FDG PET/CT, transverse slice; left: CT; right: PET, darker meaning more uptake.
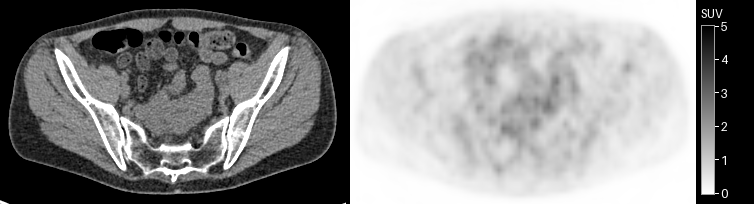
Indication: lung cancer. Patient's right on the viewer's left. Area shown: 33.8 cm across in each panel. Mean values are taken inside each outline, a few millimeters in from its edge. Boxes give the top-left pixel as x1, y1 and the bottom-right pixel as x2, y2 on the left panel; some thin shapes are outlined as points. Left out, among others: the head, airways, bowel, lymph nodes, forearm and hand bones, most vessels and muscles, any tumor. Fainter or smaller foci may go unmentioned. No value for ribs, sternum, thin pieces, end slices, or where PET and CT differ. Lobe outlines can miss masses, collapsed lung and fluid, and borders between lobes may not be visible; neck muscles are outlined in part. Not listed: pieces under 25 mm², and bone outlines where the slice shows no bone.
Pelvic level.
Anatomy and uptake:
Left iliac artery: x1=219 y1=71 x2=224 y2=80
Right iliac artery: x1=120 y1=74 x2=127 y2=82
Left iliac vein: x1=219 y1=81 x2=229 y2=97
Right iliac vein: x1=120 y1=83 x2=129 y2=97
Right deep back muscles: x1=150 y1=172 x2=167 y2=180
Left gluteus maximus: outline 300,124 307,124 306,134 301,139 263,156 249,167 231,171 256,144 278,137; SUVmean 0.5
Right gluteus maximus: outline 40,123 55,124 92,143 122,173 106,170 84,154 49,139 40,130; SUVmean 0.6
Left gluteus medius: outline 305,54 312,57 316,67 316,99 312,110 306,116 251,140 254,126 293,88; SUVmean 0.7
Right gluteus medius: outline 33,60 41,63 45,80 56,96 95,126 98,140 88,139 70,126 43,119 33,110 26,77; SUVmean 0.7
Left gluteus minimus: outline 296,51 301,52 302,59 292,83 273,105 263,108 282,79 288,57; SUVmean 0.7
Right gluteus minimus: outline 45,54 55,61 59,76 84,110 79,110 60,96 46,73 43,63; SUVmean 0.7
Left iliopsoas: x1=223 y1=38 x2=282 y2=100; SUVmean 0.7
Right iliopsoas: x1=60 y1=43 x2=119 y2=102; SUVmean 0.7
Left ilium: outline 285,47 286,62 278,85 256,112 249,136 238,156 230,167 223,168 228,148 226,134 230,126 226,120 237,104 256,93 274,58; SUVmean 1.1
Right ilium: outline 56,49 70,60 87,91 115,109 124,137 127,158 124,170 106,148 93,115 69,90 57,62; SUVmean 1.2
Sacrum: x1=122 y1=118 x2=227 y2=180; SUVmean 1.1